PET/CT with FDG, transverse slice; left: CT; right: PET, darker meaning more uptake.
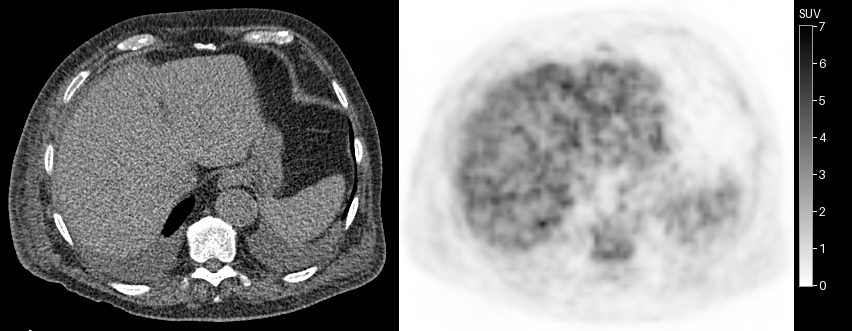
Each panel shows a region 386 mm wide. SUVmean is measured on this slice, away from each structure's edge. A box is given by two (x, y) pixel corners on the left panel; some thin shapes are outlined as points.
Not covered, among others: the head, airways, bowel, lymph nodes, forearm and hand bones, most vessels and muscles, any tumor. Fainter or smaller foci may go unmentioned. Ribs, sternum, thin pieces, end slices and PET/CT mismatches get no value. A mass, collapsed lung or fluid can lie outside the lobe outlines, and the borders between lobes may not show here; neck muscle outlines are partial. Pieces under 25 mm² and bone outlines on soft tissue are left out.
Lower chest and upper abdomen.
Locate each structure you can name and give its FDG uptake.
Liver, (56, 54)-(263, 255), mean SUV 3.2. The lower lobe of the left lung is at (342, 194)-(352, 215) and (350, 130)-(352, 149). The lower lobe of the right lung is at (162, 198)-(193, 236). Spleen, (264, 174)-(344, 243), mean SUV 2.4. Stomach with its contents (242, 122)-(281, 193): mean SUV 1.8. The aorta is at (216, 188)-(257, 226), mean SUV 1.7. IVC (171, 168)-(197, 197): mean SUV 2.0. Left paraspinal muscles (222, 279)-(275, 303): mean SUV 0.7. Right paraspinal muscles, (154, 282)-(210, 303), mean SUV 0.7. Vertebra, (188, 218)-(235, 263) and (182, 267)-(249, 287), mean SUV 2.9. Right ribs: (64, 73)-(86, 101) and (45, 145)-(52, 172) and (54, 214)-(72, 244) and (114, 284)-(149, 294). The left ribs are at (333, 84)-(346, 107) and (355, 141)-(361, 163) and (345, 199)-(357, 229) and (284, 268)-(314, 281).